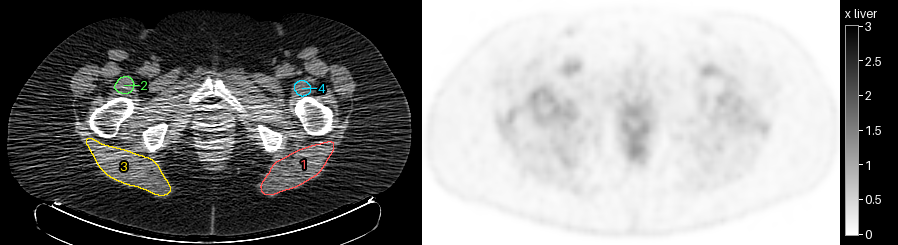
PET/CT with FDG, transverse slice; CT on the left, PET in inverted gray scale on the right.
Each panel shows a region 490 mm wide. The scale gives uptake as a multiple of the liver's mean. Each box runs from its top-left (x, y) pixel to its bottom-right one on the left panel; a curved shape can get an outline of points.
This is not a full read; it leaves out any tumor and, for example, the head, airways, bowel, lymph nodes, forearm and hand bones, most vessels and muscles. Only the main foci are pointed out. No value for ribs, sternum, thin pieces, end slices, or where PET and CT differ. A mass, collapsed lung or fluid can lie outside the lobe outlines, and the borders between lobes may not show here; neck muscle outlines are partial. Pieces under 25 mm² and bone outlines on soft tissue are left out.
The slice passes through the pelvis.
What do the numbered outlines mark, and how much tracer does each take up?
1: left gluteus maximus, mean uptake 0.3 times the liver's
2: right iliopsoas, mean uptake 0.6 times the liver's
3: right gluteus maximus, mean uptake 0.3 times the liver's
4: left iliopsoas, mean uptake 0.4 times the liver's
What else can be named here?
Left ischium: (257, 125) to (281, 151); mean uptake 0.4 times the liver's
Left pubic bone: outline (218, 79) (238, 101) (242, 111) (236, 110) (222, 97) (214, 93) (214, 84)
Right ischium: (143, 123) to (166, 151); mean uptake 0.5 times the liver's
Right pubic bone: (190, 78) to (212, 103)
Left femur: (294, 97) to (333, 135); mean uptake 0.6 times the liver's
Right femur: (89, 97) to (134, 137); mean uptake 0.5 times the liver's